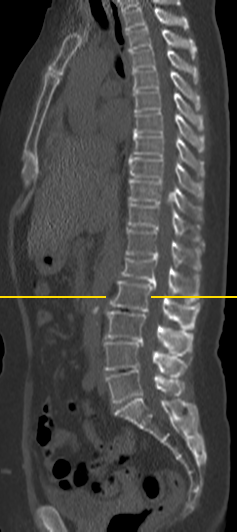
Sagittal CT along the spine; the yellow line, broken over the vertebra, marks the level of the next picture.
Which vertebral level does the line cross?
The line runs through the body of L2.
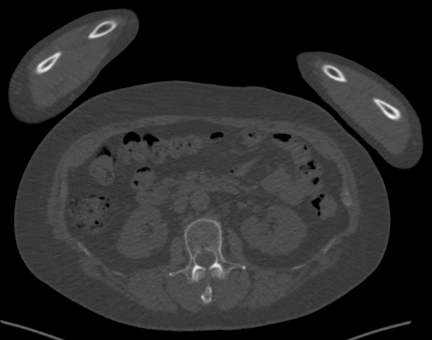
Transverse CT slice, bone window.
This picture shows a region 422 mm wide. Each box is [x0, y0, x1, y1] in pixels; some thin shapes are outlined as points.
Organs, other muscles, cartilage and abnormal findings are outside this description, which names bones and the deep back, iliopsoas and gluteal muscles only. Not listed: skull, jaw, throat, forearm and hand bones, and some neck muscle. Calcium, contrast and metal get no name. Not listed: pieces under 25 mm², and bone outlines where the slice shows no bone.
Structures:
- Part of L1: [201, 285, 210, 303] and [196, 271, 203, 280] and [211, 270, 220, 277]
- L2: outline 202,217 220,224 220,252 224,260 243,265 244,269 233,267 226,277 222,277 218,267 210,269 216,256 204,249 193,258 204,269 196,269 193,281 188,283 183,272 170,273 181,270 190,261 185,230 191,222
- Left rib 11: [324, 239, 334, 252]
- Left rib 12: [293, 264, 304, 269]
- Right rib 11: [79, 242, 89, 255]
- Right rib 12: [113, 271, 123, 275]
- Left paraspinal muscles: [216, 270, 284, 307]
- Right paraspinal muscles: [133, 278, 201, 309]
- Left psoas muscle: [227, 231, 241, 257]
- Right psoas muscle: [170, 237, 183, 264]